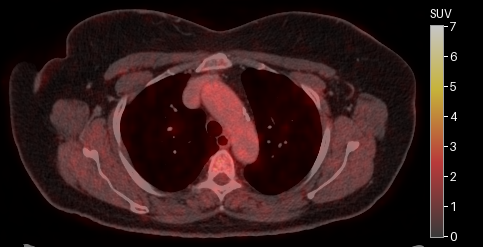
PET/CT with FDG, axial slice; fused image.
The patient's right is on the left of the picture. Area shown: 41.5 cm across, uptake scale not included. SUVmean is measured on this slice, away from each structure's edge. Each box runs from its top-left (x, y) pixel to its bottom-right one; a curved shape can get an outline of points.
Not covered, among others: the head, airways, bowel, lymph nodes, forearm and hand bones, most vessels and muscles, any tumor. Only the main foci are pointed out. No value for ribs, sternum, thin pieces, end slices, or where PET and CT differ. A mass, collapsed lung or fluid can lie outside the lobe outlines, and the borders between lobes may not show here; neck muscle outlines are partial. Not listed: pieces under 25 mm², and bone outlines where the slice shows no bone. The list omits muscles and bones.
Chest.
Structures:
Left lower lobe: (245, 171) to (290, 193)
Left upper lobe: (242, 69) to (321, 185); SUVmean 0.5
Right upper lobe: (120, 74) to (218, 190); SUVmean 0.5
Aorta: (202, 82) to (258, 164); SUVmean 1.9